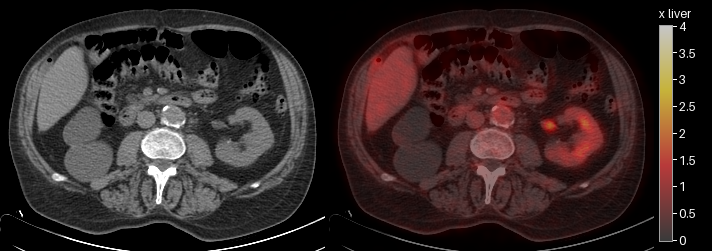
18F-FDG PET/CT, transverse slice; left: CT; right: fused PET/CT.
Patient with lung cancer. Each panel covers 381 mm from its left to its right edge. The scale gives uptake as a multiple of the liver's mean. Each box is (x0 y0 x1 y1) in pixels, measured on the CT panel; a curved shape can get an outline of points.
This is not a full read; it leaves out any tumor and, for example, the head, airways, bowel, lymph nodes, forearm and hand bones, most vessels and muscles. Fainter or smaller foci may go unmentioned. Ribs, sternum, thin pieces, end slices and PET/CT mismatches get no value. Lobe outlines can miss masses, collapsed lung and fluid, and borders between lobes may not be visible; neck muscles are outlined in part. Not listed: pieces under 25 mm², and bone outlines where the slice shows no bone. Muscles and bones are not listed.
Abdomen.
| Structure | Location | Uptake |
|---|---|---|
| left kidney | (216 107 273 166) | about 1.2 x liver |
| right kidney | (64 111 109 174) | - |
| liver | (37 46 87 130) | here 0.9 times the whole liver's mean |
| pancreas | (128 94 156 107) | - |
| aorta | (161 105 184 126) | about 0.9 x liver |
| IVC | (137 111 155 127) | about 0.7 x liver |